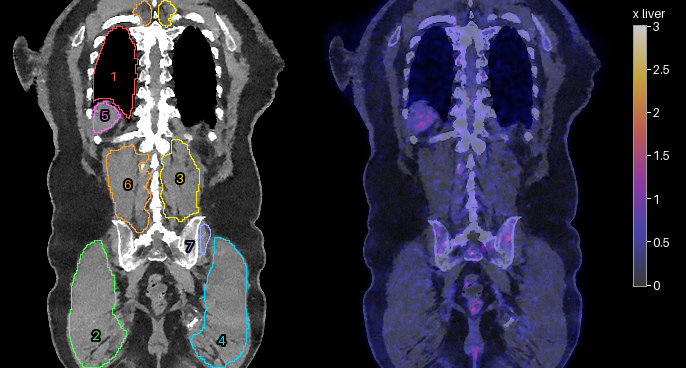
[18F]FDG PET/CT, coronal reformat; left: CT; right: fused PET/CT.
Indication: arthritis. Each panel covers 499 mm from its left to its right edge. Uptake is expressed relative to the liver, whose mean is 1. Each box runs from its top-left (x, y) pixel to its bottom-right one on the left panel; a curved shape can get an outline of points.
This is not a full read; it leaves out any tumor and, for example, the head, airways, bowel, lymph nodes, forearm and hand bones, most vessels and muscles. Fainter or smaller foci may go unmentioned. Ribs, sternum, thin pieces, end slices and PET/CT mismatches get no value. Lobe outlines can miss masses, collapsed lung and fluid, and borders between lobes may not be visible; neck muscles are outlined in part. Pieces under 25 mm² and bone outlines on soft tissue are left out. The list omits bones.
The plane lies in the back part of the trunk.
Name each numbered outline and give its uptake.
1: lower lobe of the right lung, about 0.3 x liver
2: right gluteus maximus, about 0.3 x liver
3: left paraspinal muscles, about 0.3 x liver
4: left gluteus maximus, about 0.3 x liver
5: liver, mean uptake on this slice 0.9 times the whole liver's mean
6: right paraspinal muscles, about 0.3 x liver
7: left gluteus medius
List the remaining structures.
Lower lobe of the left lung: (172, 26) to (215, 123); about 0.2 x liver
Right gluteus medius: (108, 227) to (115, 247)